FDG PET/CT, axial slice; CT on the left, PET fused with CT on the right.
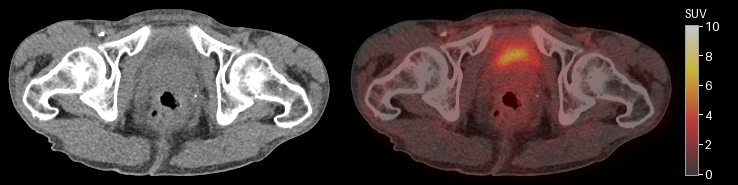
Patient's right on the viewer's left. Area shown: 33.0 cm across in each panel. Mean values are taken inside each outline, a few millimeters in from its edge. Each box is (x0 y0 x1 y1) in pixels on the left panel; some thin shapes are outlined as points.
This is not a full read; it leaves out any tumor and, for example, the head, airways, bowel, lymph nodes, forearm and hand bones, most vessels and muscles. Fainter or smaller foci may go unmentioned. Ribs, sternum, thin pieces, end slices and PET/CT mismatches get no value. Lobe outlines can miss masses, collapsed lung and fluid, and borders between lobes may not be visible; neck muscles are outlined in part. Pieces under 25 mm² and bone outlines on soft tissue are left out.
Pelvic level.
The bladder is at (142 37 197 75), SUV up to 6.2 here. Left femoral artery at (242 31 249 39). The right femoral artery is at (94 25 104 35). The left femoral vein is at (231 34 241 41). Right femoral vein: (107 28 113 35). Left gluteus maximus, (177 125 281 166), mean SUV 0.7. The right gluteus maximus is at (45 119 146 164), mean SUV 0.7. Left iliopsoas muscle (257 36 281 62): mean SUV 0.8. The right iliopsoas muscle is at (62 25 92 41), mean SUV 0.8. Left acetabulum, superior pubic ramus and ischium outline 190,23 213,39 239,50 230,59 224,78 250,97 252,104 240,110 230,123 220,124 216,116 219,56 215,52 204,55 194,47 185,33: mean SUV 1.0. Right acetabulum, superior pubic ramus and ischium, outline 148,25 153,30 141,50 132,55 125,53 118,60 116,116 108,121 80,98 111,76 110,62 99,45 123,39, mean SUV 0.9. Left femur (230 52 311 127): mean SUV 0.5. The right femur is at (23 47 105 119), mean SUV 0.7.
On PET there is increased uptake at (155 45 188 65), in or next to the bladder (SUV up to 6.2 here).